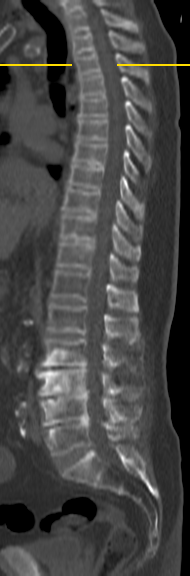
The yellow line on this side view shows where the following axial slice lies.
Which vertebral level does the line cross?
The line crosses the T3 vertebral body.
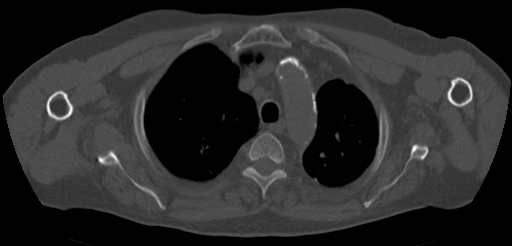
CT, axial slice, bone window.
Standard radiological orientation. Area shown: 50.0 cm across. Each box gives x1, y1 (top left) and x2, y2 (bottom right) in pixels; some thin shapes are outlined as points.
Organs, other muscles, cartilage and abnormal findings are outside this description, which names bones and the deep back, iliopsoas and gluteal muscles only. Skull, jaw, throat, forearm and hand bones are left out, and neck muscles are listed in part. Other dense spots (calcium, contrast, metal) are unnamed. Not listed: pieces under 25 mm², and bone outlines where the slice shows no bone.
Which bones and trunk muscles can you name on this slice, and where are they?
Anatomy:
T3 vertebra: x1=249 y1=132 x2=283 y2=163 and outline 248,167 253,167 263,177 267,177 274,170 283,170 287,176 277,177 269,183 263,194 263,190 253,177 244,176 243,170
Left 2nd rib: x1=315 y1=35 x2=350 y2=63
Left 3rd rib: x1=372 y1=110 x2=387 y2=173
Right 2nd rib: x1=181 y1=35 x2=208 y2=51
Right 3rd rib: outline 143,90 142,126 145,133 146,154 151,162 143,153 135,131 135,107
Sternum: x1=235 y1=24 x2=288 y2=49
Left humerus: x1=447 y1=77 x2=472 y2=106
Right humerus: x1=46 y1=90 x2=73 y2=120
Left scapula: outline 414,144 427,147 425,157 422,160 412,159 395,183 382,190 379,196 365,206 365,202 369,201 378,190 390,184 403,171
Right scapula: outline 109,151 115,154 123,170 136,183 156,194 162,208 152,196 136,186 117,166 103,165 99,161 99,156
Left deep back muscles: x1=269 y1=183 x2=302 y2=208
Right deep back muscles: x1=224 y1=180 x2=257 y2=208